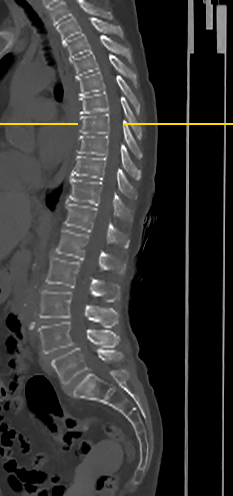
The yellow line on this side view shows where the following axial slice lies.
Level: T8.
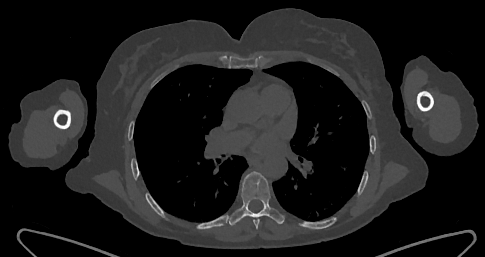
Transverse CT slice, bone window.
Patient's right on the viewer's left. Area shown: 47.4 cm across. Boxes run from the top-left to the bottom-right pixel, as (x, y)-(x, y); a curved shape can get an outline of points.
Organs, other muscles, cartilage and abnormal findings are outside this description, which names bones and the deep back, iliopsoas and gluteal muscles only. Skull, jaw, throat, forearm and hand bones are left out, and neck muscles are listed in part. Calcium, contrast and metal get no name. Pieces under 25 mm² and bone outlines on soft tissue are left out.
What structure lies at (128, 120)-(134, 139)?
Right 5th rib.
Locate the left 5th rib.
At (362, 100)-(371, 118).
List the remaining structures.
Right 7th rib: (145, 193)-(167, 219)
Right humerus: (52, 109)-(71, 129)
Right 8th rib: (195, 215)-(230, 229)
Left 7th rib: (359, 171)-(367, 195)
Sternum: (228, 57)-(259, 67)
Right 6th rib: (131, 157)-(139, 179)
Left 8th rib: (302, 217)-(336, 229)
Left humerus: (416, 90)-(434, 111)
Right 4th rib: (151, 71)-(170, 87)
Left 6th rib: (369, 136)-(375, 153)
Left deep back muscles: (262, 219)-(291, 235)
Right deep back muscles: (220, 219)-(253, 235)
Part of T7: (253, 221)-(259, 227)
T8 vertebra: (229, 172)-(283, 224)
Left 4th rib: (323, 66)-(338, 75)